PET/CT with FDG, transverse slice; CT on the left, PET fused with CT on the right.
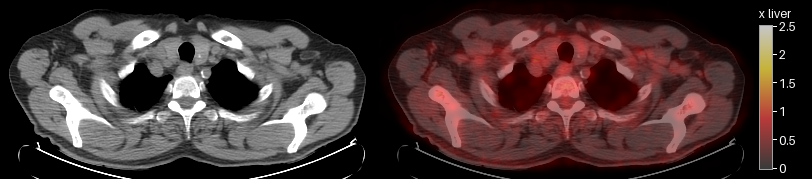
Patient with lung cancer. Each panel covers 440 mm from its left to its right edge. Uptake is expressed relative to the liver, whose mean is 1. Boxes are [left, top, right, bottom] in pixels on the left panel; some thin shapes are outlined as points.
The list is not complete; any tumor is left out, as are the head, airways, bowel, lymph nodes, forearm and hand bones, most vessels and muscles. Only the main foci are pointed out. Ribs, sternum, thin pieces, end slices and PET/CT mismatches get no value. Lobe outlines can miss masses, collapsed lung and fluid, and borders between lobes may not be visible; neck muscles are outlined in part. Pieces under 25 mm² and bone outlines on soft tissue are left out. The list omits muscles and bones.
The slice passes through the thoracic inlet.
Structures:
Upper lobe of the left lung: [209, 60, 255, 109]; about 0.3 x liver
Upper lobe of the right lung: [119, 65, 170, 110]; about 0.4 x liver
Left lobe of the thyroid: [190, 37, 208, 64]; about 0.7 x liver
Right lobe of the thyroid: [165, 38, 182, 61]